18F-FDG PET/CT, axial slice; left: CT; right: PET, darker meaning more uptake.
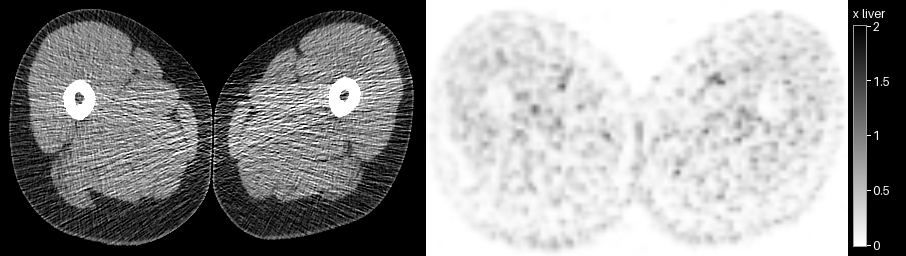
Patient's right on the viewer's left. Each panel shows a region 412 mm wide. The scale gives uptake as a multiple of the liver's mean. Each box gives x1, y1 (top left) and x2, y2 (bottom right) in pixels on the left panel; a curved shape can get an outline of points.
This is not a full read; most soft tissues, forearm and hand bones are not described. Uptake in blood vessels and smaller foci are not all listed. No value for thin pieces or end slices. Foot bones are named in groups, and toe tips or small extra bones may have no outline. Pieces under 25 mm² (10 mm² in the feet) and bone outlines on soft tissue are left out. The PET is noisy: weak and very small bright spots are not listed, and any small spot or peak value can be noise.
Thigh level.
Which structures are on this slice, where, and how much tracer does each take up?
Outlined structures:
- Left femur: x1=328 y1=76 x2=360 y2=117; mean uptake 0.1 times the liver's
- Right femur: x1=63 y1=79 x2=95 y2=120; mean uptake 0.1 times the liver's